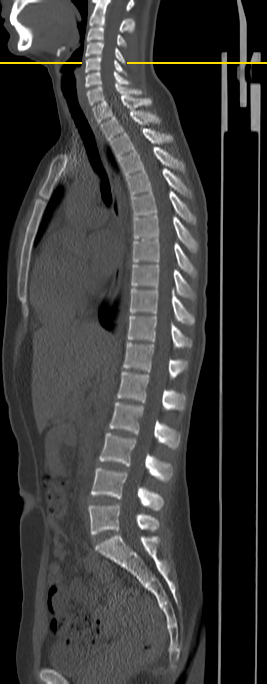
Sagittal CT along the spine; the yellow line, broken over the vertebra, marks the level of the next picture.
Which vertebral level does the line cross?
The line runs through the body of C5.
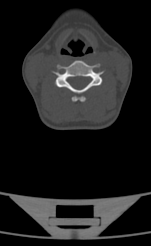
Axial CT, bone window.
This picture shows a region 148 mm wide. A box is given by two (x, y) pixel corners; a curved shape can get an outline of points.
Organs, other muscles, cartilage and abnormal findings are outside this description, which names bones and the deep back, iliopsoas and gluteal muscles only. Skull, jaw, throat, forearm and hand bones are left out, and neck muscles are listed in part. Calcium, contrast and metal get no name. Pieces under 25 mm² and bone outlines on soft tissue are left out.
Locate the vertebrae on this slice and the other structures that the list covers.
| Structure | Location |
|---|---|
| part of C4 | (72, 97)-(85, 100) |
| C5 vertebra | (53, 61)-(103, 92) |